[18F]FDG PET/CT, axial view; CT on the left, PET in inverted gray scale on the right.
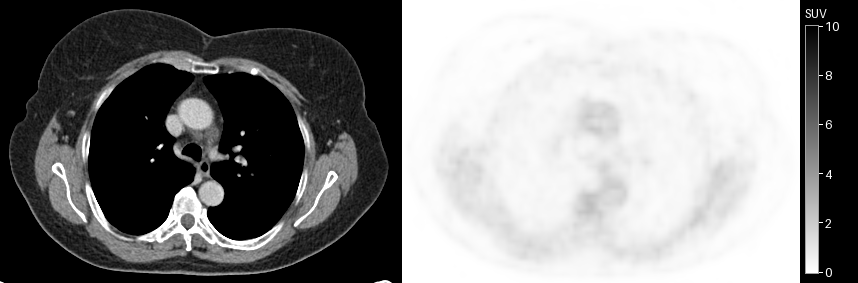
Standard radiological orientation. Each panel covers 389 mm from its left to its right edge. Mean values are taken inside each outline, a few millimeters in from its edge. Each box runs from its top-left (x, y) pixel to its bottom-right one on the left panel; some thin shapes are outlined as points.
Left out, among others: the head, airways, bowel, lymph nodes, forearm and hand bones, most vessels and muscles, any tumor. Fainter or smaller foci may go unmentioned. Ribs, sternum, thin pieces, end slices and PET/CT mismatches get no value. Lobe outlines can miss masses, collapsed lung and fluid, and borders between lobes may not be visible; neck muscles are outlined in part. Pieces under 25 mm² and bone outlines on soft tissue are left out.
Chest.
On this slice:
Left lower lobe: (208, 202) to (274, 240); SUVmean 0.4
Right lower lobe: outline (189, 168) (193, 170) (191, 181) (174, 193) (167, 217) (153, 229) (131, 234) (118, 229) (106, 217) (147, 215) (162, 200) (166, 190) (185, 177); SUVmean 0.5
Left upper lobe: (205, 73) to (304, 221); SUVmean 0.4
Right upper lobe: (89, 65) to (191, 217); SUVmean 0.4
Aorta: (180, 98) to (213, 129) and (198, 179) to (224, 206); SUVmean 1.6
Left deep back muscles: (192, 236) to (216, 250)
Right deep back muscles: (157, 235) to (184, 250); SUVmean 1.0
Left scapula: (294, 171) to (337, 225)
Right scapula: (52, 163) to (85, 220)
Sternum: (192, 63) to (217, 73)
Vertebrae (parts of two levels): outline (183, 188) (191, 188) (201, 205) (199, 221) (210, 233) (213, 243) (199, 232) (185, 234) (179, 230) (162, 241) (157, 240) (160, 233) (174, 223) (172, 205) (175, 194) and (185, 235) to (190, 249)
Right ribs: (95, 88) to (111, 107) and (83, 134) to (90, 160) and outline (86, 185) (90, 187) (107, 221) (108, 229) (116, 235) (106, 229) (95, 217) (89, 203) and (138, 211) to (174, 241) and (118, 236) to (130, 240)
Left ribs: (299, 121) to (308, 147) and (295, 173) to (305, 204) and outline (203, 210) (211, 225) (221, 235) (234, 241) (251, 241) (277, 225) (281, 226) (261, 246) (238, 249) (216, 241) (201, 219)